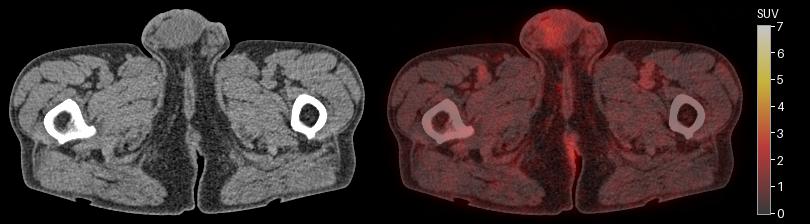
FDG PET/CT, transverse slice; CT on the left, PET fused with CT on the right.
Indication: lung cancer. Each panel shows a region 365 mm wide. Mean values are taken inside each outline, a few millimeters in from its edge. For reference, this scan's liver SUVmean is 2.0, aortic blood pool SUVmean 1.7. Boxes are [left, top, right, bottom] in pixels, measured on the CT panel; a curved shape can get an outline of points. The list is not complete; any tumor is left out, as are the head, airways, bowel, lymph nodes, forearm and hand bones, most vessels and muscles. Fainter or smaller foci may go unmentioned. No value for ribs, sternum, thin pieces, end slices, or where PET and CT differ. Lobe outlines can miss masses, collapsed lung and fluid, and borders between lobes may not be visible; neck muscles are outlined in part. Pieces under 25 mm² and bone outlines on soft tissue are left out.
Upper thighs.
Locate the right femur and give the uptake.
At [44, 99, 95, 142]; SUVmean 0.9.
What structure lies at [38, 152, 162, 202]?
Right gluteus maximus, SUVmean 0.7.
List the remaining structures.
Left femur: [291, 94, 326, 138]; SUVmean 0.7
Left gluteus maximus: [226, 150, 333, 200]; SUVmean 0.7